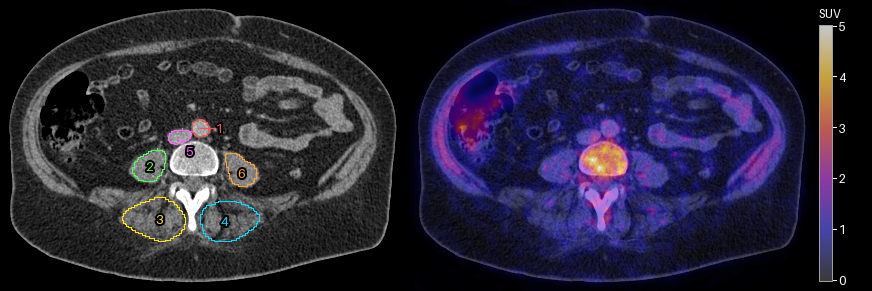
FDG PET/CT, axial slice; CT on the left, PET fused with CT on the right.
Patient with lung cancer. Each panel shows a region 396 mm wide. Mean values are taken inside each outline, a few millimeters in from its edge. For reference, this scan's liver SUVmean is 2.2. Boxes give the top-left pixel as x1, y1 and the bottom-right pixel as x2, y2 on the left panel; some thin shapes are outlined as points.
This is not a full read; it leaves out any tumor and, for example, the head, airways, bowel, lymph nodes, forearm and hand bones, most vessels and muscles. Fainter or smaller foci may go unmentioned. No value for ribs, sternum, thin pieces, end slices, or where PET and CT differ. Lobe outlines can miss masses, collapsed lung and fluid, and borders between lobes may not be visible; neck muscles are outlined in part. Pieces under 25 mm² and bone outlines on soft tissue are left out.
Abdomen.
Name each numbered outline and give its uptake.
1: aorta, SUVmean about 1.4, below the liver
2: right psoas, SUVmean about 1.2
3: right deep back muscles, SUVmean about 0.8
4: left deep back muscles, SUVmean about 0.8
5: inferior vena cava, SUVmean about 1.4, below the liver
6: left psoas, SUVmean about 1.2
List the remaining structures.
Vertebrae (parts of two levels): x1=170 y1=141 x2=218 y2=175 and x1=169 y1=183 x2=178 y2=195 and x1=210 y1=186 x2=215 y2=195 and outline 206,189 208,198 194,213 195,228 190,229 189,213 184,204 176,198 176,192 185,190 192,201 199,192; SUVmean about 3.4